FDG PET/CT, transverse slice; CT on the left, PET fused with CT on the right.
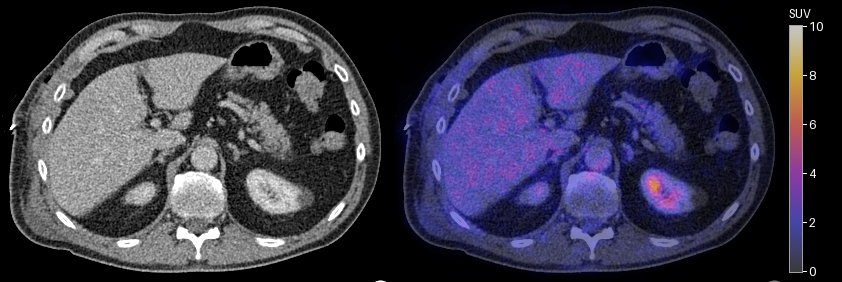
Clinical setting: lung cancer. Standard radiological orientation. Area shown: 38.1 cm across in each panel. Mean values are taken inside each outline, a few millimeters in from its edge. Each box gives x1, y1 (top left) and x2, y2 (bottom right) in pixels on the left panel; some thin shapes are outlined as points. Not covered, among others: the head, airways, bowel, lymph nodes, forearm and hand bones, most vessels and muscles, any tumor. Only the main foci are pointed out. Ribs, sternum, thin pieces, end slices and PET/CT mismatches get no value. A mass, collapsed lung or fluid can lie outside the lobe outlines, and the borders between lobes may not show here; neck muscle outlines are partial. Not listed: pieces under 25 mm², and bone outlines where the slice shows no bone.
Abdominal level.
The left adrenal is at x1=228 y1=142 x2=245 y2=159. Right adrenal: x1=148 y1=150 x2=171 y2=166. Left kidney x1=246 y1=168 x2=310 y2=213: mean SUV 3.2. Right kidney, x1=123 y1=182 x2=154 y2=204, mean SUV 2.3. Liver x1=48 y1=53 x2=225 y2=215: mean SUV 2.3. The pancreas is at outline 229,91 251,100 254,105 267,105 290,142 282,158 277,155 278,150 266,150 259,134 252,132 251,123 236,110 225,106 223,102, mean SUV 1.7. The stomach with its contents is at x1=223 y1=40 x2=282 y2=79, mean SUV 1.0. Aorta, x1=191 y1=145 x2=216 y2=169, mean SUV 2.2. IVC, x1=154 y1=131 x2=185 y2=150, mean SUV 1.8. The portal or splenic vein is at x1=246 y1=139 x2=261 y2=150 and x1=151 y1=119 x2=161 y2=127 and x1=131 y1=130 x2=144 y2=136. Left paraspinal muscles x1=205 y1=233 x2=262 y2=261: mean SUV 0.8. The right paraspinal muscles are at x1=129 y1=234 x2=191 y2=261, mean SUV 0.8. Vertebrae (parts of two levels): x1=171 y1=171 x2=221 y2=195 and x1=177 y1=227 x2=185 y2=236 and x1=209 y1=227 x2=219 y2=235 and x1=179 y1=233 x2=218 y2=249. Right ribs: x1=54 y1=84 x2=65 y2=99 and x1=43 y1=117 x2=50 y2=132 and x1=38 y1=159 x2=45 y2=178 and x1=57 y1=211 x2=74 y2=227 and x1=117 y1=240 x2=138 y2=246. Left ribs at x1=334 y1=64 x2=347 y2=81 and x1=351 y1=100 x2=358 y2=113 and x1=357 y1=144 x2=364 y2=158 and x1=329 y1=204 x2=344 y2=220 and x1=258 y1=239 x2=282 y2=246.
Increased uptake in or close to the left kidney lies at x1=253 y1=176 x2=267 y2=196 and x1=268 y1=193 x2=279 y2=206; highest among them: SUV up to 7.3 here.